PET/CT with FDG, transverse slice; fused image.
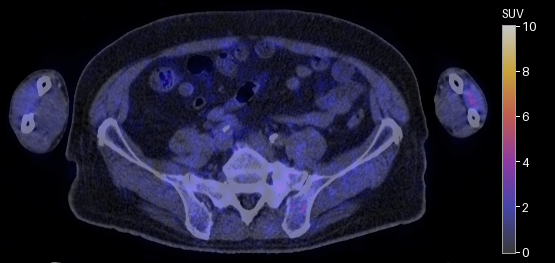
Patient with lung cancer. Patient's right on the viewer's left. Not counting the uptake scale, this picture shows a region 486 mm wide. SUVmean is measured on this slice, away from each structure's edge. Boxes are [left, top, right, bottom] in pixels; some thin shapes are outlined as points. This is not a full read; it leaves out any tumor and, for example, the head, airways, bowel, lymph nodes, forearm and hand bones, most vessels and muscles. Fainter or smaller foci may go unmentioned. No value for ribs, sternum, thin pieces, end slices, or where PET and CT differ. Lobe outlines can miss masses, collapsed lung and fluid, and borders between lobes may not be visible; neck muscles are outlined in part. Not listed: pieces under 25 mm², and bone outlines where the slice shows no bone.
Pelvis.
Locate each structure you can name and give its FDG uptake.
| Structure | Location | Uptake |
|---|---|---|
| left iliac artery | [270, 134, 285, 145] | - |
| right iliac artery | [215, 122, 231, 132] | - |
| left iliac vein | [249, 133, 275, 158] | mean SUV 1.0 |
| right iliac vein | [213, 133, 228, 150] | - |
| left paraspinal muscles | [252, 211, 280, 238] | mean SUV 1.1 |
| right paraspinal muscles | [215, 211, 243, 238] | mean SUV 1.1 |
| left gluteus maximus | [315, 203, 357, 227] | mean SUV 0.8 |
| right gluteus maximus | outline 139,205 151,206 169,214 180,225 180,229 173,229 147,215 139,209 | - |
| left gluteus medius | outline 390,146 394,148 394,158 382,181 331,209 316,212 319,196 336,180 371,162 | mean SUV 1.3 |
| right gluteus medius | outline 105,149 172,189 181,200 183,207 180,212 170,212 116,184 102,158 | mean SUV 0.9 |
| left iliopsoas muscle | [284, 126, 375, 172] | mean SUV 1.1 |
| right iliopsoas muscle | [142, 129, 212, 173] | mean SUV 1.1 |
| left iliac bone | outline 384,117 397,123 402,138 324,185 312,200 308,229 298,236 289,236 282,229 289,197 291,199 301,190 309,176 331,176 362,156 372,144 | mean SUV 1.6 |
| right iliac bone | outline 109,117 115,119 124,141 139,159 165,174 188,174 192,193 211,213 208,238 198,238 187,229 186,208 171,182 130,161 109,145 99,144 99,126 | mean SUV 1.4 |
| sacrum | outline 283,166 305,171 305,181 300,188 289,190 275,207 264,202 248,224 234,205 218,207 206,193 196,192 190,184 190,177 195,176 222,183 227,177 236,182 254,182 265,177 265,181 272,185 273,179 282,182 286,178 | mean SUV 1.4 |
| vertebra | [224, 148, 285, 181] | mean SUV 1.4 |